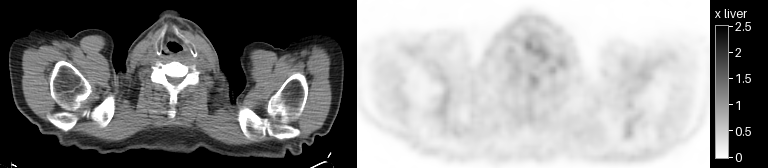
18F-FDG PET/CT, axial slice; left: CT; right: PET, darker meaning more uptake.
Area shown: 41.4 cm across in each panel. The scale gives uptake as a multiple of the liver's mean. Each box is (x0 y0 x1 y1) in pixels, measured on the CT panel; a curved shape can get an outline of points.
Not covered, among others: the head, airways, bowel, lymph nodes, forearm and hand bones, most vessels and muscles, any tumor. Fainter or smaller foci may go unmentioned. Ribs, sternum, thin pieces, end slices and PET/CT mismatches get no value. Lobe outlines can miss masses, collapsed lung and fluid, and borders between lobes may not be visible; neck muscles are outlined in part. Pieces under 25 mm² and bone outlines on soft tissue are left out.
Level of the middle cervical spine.
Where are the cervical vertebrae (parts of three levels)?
At (151 62 187 82) and outline 195,71 198,72 197,82 188,83 181,88 175,95 175,103 171,104 171,92 166,85 161,83 163,75 171,86 177,87 188,74 and (169 108 174 116).
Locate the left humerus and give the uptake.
At (269 73 307 122); about 0.2 x liver.
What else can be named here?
Left scapula: (268 118 297 137); about 0.3 x liver
Right scapula: (50 107 86 129); about 0.2 x liver
Right clavicle: (86 98 113 125); about 0.2 x liver
Right paraspinal muscles (part): (149 99 162 114)
Left clavicle: (240 109 268 135); about 0.2 x liver
Left paraspinal muscles (part): (180 102 194 118)
Right humerus: (51 61 90 110); about 0.2 x liver